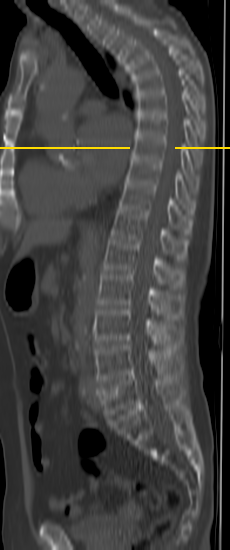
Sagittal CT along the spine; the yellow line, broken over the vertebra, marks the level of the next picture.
The slice is at T9.
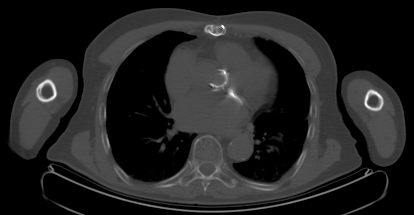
Axial CT, bone window.
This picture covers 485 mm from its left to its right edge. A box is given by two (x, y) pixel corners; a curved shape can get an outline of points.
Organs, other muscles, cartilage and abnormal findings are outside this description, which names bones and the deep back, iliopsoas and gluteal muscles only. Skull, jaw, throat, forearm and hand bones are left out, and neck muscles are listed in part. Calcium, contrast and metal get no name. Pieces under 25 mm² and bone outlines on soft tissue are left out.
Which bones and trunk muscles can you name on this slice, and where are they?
The part of T8 is at (202, 182)-(208, 189). T9 vertebra at (180, 135)-(234, 187). The left 4th rib is at (292, 51)-(304, 65). The left 5th rib is at (308, 81)-(314, 94). Left 6th rib at (310, 105)-(316, 117). Left 7th rib: (307, 125)-(313, 139). The left 8th rib is at (292, 150)-(306, 176). The left 9th rib is at outline (224, 163) (227, 168) (246, 181) (265, 185) (278, 184) (280, 186) (270, 190) (247, 186) (224, 170) (222, 168). Right 4th rib: (123, 42)-(140, 58). Right 5th rib at (104, 76)-(112, 90). Right 6th rib: (99, 107)-(104, 123). Right 7th rib at (102, 134)-(109, 152). The right 8th rib is at (115, 167)-(130, 184). The right 9th rib is at outline (190, 161) (190, 169) (178, 179) (177, 183) (164, 187) (158, 186) (159, 183) (178, 174). Sternum: (204, 24)-(225, 35). Left humerus at (364, 89)-(383, 111). Right humerus at (36, 78)-(56, 102). Left deep back muscles: (209, 183)-(245, 197). The right deep back muscles are at (175, 182)-(201, 194).